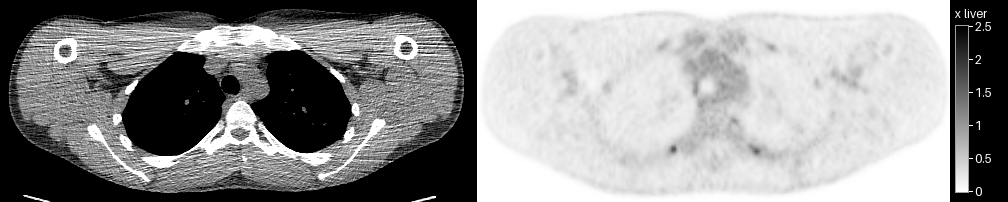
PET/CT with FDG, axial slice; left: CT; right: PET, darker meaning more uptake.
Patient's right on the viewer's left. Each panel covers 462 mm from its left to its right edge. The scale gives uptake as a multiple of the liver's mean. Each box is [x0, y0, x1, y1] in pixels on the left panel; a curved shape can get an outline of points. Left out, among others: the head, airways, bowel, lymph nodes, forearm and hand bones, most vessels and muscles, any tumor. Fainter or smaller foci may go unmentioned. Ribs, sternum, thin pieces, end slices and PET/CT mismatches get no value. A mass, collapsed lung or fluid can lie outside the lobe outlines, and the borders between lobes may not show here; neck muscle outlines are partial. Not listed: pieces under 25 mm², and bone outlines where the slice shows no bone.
Chest.
[{"structure": "left lower lobe", "location": "[275, 137, 321, 151]"}, {"structure": "right lower lobe", "location": "[166, 145, 192, 154]"}, {"structure": "left upper lobe", "location": "[250, 52, 348, 145]", "uptake": "mean uptake 0.3 times the liver's"}, {"structure": "right upper lobe", "location": "[123, 54, 225, 154]", "uptake": "mean uptake 0.2 times the liver's"}, {"structure": "left deep back muscles", "location": "[246, 147, 275, 172]", "uptake": "mean uptake 0.3 times the liver's"}, {"structure": "right deep back muscles", "location": "[199, 147, 238, 171]", "uptake": "mean uptake 0.4 times the liver's"}, {"structure": "left humerus", "location": "[394, 35, 417, 59]", "uptake": "mean uptake 0.3 times the liver's"}, {"structure": "right humerus", "location": "[54, 38, 76, 63]", "uptake": "mean uptake 0.3 times the liver's"}, {"structure": "left scapula", "location": "outline 375,119 383,120 384,124 382,127 366,142 348,163 331,174 320,178 320,174 335,171 352,155 368,134"}, {"structure": "right scapula", "location": "outline 91,125 98,128 109,148 123,163 131,169 142,172 147,180 125,168 101,142 94,139 88,131 88,127"}, {"structure": "sternum", "location": "[209, 26, 263, 47]"}, {"structure": "vertebrae (parts of two levels)", "location": "[226, 101, 255, 121] and outline 228,124 237,127 229,132 236,141 242,141 250,134 243,126 252,126 258,138 275,151 269,154 250,142 243,145 227,143 208,152 206,148 224,133", "uptake": "mean uptake 0.6 times the liver's"}, {"structure": "right ribs", "location": "[126, 81, 137, 92] and [114, 114, 120, 123] and [180, 123, 223, 159] and [120, 136, 130, 149] and [143, 157, 173, 166]"}, {"structure": "left ribs", "location": "[285, 39, 296, 49] and [331, 68, 343, 80] and [353, 105, 358, 114] and outline 259,125 294,152 330,155 329,159 315,164 279,152 258,128 and [345, 130, 353, 140]"}]